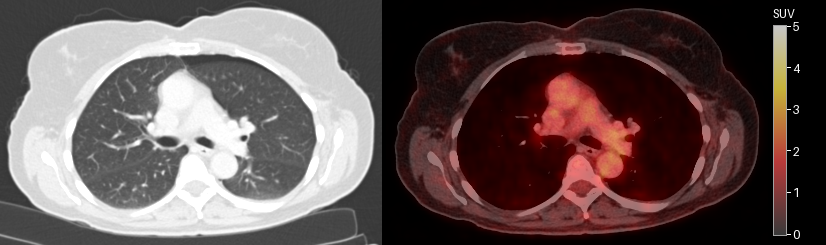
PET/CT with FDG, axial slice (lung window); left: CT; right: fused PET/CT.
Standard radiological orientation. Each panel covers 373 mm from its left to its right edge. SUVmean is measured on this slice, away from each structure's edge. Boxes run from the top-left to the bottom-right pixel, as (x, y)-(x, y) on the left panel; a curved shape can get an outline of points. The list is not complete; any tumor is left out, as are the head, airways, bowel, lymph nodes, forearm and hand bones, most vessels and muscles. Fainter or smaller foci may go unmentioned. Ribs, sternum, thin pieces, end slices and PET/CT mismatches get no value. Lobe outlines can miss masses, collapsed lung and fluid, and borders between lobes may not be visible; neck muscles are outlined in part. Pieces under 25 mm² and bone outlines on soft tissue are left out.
Chest.
On this slice:
Left lower lobe: (221, 156)-(307, 201); SUVmean 0.7
Right lower lobe: (83, 145)-(188, 208); SUVmean 0.6
Left upper lobe: (184, 54)-(316, 167); SUVmean 0.5
Right upper lobe: (72, 56)-(183, 181); SUVmean 0.5
Aorta: (163, 77)-(194, 107) and (211, 151)-(237, 178); SUVmean 2.0
Pulmonary artery: (180, 99)-(245, 153); SUVmean 2.0
Left deep back muscles: (204, 199)-(237, 219); SUVmean 0.8
Right deep back muscles: (161, 202)-(194, 221); SUVmean 0.7
Left scapula: (320, 129)-(342, 182)
Right scapula: (41, 152)-(79, 203)
Sternum: (172, 43)-(199, 54)
Vertebrae (parts of two levels): (180, 156)-(210, 184) and (203, 188)-(211, 193) and (178, 191)-(214, 212); SUVmean 1.6
Right ribs: (95, 52)-(139, 88) and (66, 120)-(74, 138) and (64, 151)-(71, 170) and (137, 180)-(181, 213) and (77, 182)-(96, 204)
Left ribs: (237, 51)-(279, 73) and (301, 94)-(316, 110) and (317, 126)-(323, 142) and (304, 159)-(317, 184) and outline (212, 179) (224, 191) (243, 202) (279, 205) (270, 210) (237, 206) (216, 191) (211, 185)